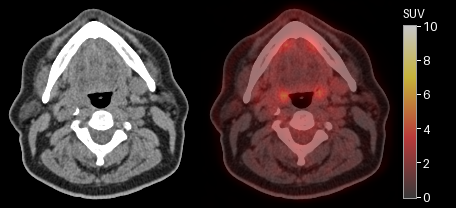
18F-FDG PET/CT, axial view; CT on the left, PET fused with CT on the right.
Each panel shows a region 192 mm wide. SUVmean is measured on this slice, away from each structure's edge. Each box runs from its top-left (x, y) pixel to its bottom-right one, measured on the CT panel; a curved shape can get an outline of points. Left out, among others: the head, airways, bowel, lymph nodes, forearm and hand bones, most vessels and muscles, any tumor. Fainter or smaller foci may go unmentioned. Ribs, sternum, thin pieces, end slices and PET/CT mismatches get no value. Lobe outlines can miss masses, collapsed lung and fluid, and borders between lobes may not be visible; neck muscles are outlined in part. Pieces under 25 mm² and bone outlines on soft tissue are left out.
Level of the upper cervical spine.
On this slice:
Cervical vertebra: (89, 110) to (113, 129) and outline (74, 121) (79, 121) (77, 126) (86, 129) (91, 140) (98, 146) (109, 143) (117, 130) (122, 130) (126, 137) (107, 151) (102, 157) (102, 163) (98, 165) (97, 153) (70, 126) and (124, 123) to (129, 129); mean SUV 2.1
There is a focus of increased uptake at the level of the upper neck, right of the midline, in front of the spine (SUV up to 4.7 here), at (78, 90) to (87, 100). Focal uptake at the level of the upper neck, left of the midline, in front of the spine, at (114, 88) to (123, 97): SUV up to 4.3 here.